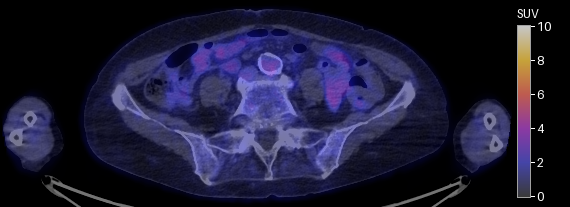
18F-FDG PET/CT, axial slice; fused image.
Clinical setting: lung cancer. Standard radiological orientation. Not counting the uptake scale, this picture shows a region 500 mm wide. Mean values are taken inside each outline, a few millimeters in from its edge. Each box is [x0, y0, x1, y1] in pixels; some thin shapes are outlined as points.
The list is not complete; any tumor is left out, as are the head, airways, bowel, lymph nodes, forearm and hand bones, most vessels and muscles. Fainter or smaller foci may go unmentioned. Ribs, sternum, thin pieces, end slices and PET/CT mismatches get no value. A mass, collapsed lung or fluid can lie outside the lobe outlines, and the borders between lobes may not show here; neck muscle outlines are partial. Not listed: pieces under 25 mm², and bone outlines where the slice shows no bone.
Pelvis.
| Structure | Location | Uptake |
|---|---|---|
| aorta | [260, 55, 280, 71] | - |
| left deep back muscles | [275, 154, 312, 179] | SUVmean about 1.0 |
| right deep back muscles | [222, 155, 261, 181] | SUVmean about 1.0 |
| left gluteus medius | outline 398,108 405,111 400,122 361,145 348,158 343,158 343,148 355,131 | SUVmean about 0.8 |
| right gluteus medius | outline 123,113 134,115 180,138 190,150 191,161 128,126 122,119 | SUVmean about 0.7 |
| left psoas | [298, 70, 322, 102] | SUVmean about 0.8 |
| left iliacus | [335, 106, 381, 126] | - |
| right psoas | [200, 77, 229, 106] | SUVmean about 0.8 |
| right iliacus | outline 143,108 178,118 194,129 184,129 165,123 147,114 | - |
| left ilium | outline 407,81 414,93 410,102 380,121 355,128 344,140 337,166 323,177 316,157 329,135 335,129 360,123 382,112 | SUVmean about 1.4 |
| right ilium | outline 118,84 125,87 146,115 204,139 216,159 209,184 195,172 191,146 182,135 115,104 113,93 | SUVmean about 1.3 |
| sacrum | outline 254,124 266,124 247,130 265,151 269,151 279,139 280,131 271,124 281,125 283,130 313,129 327,136 312,146 280,146 269,168 253,146 240,152 226,152 206,141 221,132 245,129 | SUVmean about 1.2 |
| vertebra | [234, 77, 296, 122] | SUVmean about 1.8 |